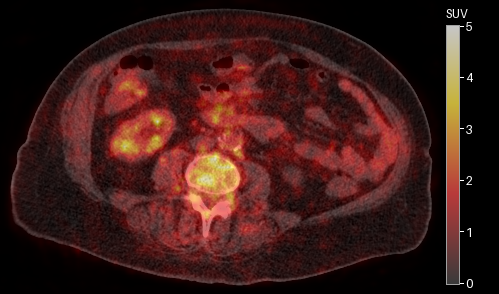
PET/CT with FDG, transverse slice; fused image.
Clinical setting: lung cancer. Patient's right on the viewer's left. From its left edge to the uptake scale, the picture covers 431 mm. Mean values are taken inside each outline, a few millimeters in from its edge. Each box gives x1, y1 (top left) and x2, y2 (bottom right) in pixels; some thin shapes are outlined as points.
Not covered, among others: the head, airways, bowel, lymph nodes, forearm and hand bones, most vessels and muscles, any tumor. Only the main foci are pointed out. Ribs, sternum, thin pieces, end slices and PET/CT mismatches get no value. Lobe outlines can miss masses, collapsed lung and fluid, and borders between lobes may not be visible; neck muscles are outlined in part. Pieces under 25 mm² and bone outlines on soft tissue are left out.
The slice passes through the abdomen.
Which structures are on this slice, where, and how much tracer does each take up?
| Structure | Location | Uptake |
|---|---|---|
| left kidney | x1=284 y1=167 x2=301 y2=185 | - |
| right kidney | x1=111 y1=109 x2=175 y2=160 | mean SUV 2.4 |
| aorta | x1=219 y1=132 x2=241 y2=149 | mean SUV 1.8 |
| IVC | x1=191 y1=135 x2=213 y2=149 | mean SUV 1.5 |
| left paraspinal muscles | x1=213 y1=215 x2=272 y2=255 | mean SUV 0.9 |
| right paraspinal muscles | x1=130 y1=206 x2=199 y2=249 | mean SUV 1.0 |
| left psoas muscle | x1=244 y1=162 x2=269 y2=202 | mean SUV 0.9 |
| right psoas muscle | x1=153 y1=149 x2=184 y2=188 | mean SUV 1.4 |
| vertebra | x1=185 y1=155 x2=239 y2=194 and outline 184,196 198,198 208,210 224,203 226,217 214,215 205,237 202,215 193,208 193,201 | mean SUV 3.1 |